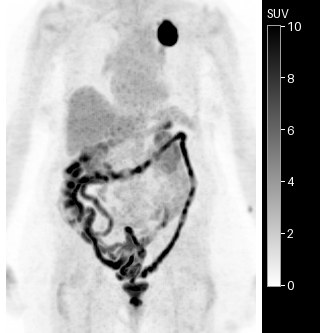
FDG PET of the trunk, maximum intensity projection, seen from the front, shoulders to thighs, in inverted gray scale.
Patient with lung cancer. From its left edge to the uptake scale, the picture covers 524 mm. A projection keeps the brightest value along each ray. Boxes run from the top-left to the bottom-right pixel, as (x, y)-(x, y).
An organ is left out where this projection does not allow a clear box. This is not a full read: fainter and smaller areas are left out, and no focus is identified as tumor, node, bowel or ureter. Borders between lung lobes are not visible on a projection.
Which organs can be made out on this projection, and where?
| Structure | Location | Uptake |
|---|---|---|
| heart | (108, 65)-(173, 116) | SUV up to 3.8 here |
| liver | (64, 86)-(160, 161) | around SUV 3.5 as projected |
| spleen | (157, 106)-(197, 134) | around SUV 2.3 as projected |
| left kidney | (151, 125)-(184, 179) | SUV up to 6.5 here |
| right kidney | (79, 139)-(111, 185) | peak above the display maximum of SUV 10 |
| bladder | (115, 263)-(157, 309) | peak above the display maximum of SUV 10 |
An area of increased uptake lies in the chest, left of the midline, covering (156, 19)-(178, 47); peak above the display maximum of SUV 10.
Further areas of uptake project over the abdomen or pelvis at (62, 179)-(150, 270), (150, 131)-(195, 269), (64, 146)-(102, 183), (104, 158)-(152, 182), (128, 262)-(142, 284) and (133, 307)-(138, 310); brightest of these: peak above the display maximum of SUV 10.